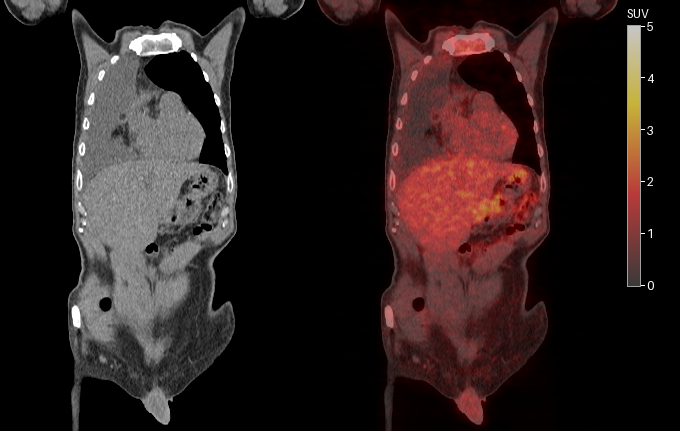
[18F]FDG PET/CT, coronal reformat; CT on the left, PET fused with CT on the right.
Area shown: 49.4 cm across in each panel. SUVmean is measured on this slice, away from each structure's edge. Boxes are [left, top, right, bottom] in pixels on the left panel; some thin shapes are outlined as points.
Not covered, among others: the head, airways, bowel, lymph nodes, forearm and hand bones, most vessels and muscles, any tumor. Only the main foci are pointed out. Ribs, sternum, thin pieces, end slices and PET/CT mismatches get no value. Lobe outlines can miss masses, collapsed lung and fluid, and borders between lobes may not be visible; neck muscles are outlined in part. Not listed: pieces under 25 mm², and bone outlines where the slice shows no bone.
The plane lies in the front part of the trunk.
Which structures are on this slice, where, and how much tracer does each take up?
Outlined structures:
Liver: [84, 159, 204, 263]; SUVmean 1.7
Left lower lobe: [202, 156, 226, 173]
Left upper lobe: outline 173,52 176,54 178,52 189,54 199,67 203,80 212,92 213,102 219,116 219,136 223,144 224,155 209,155 203,160 199,160 206,140 205,129 201,122 192,113 188,105 183,102 179,93 171,89 164,89 151,80 145,72 145,67 154,58 161,54 172,54; SUVmean 0.3
Stomach: [167, 169, 217, 224]; SUVmean 1.6
Myocardium: outline 184,112 194,116 205,131 205,140 200,153 195,156 176,155 167,141 167,129 170,122; SUVmean 1.2
Right atrium: [127, 107, 147, 145]; SUVmean 1.1
Left ventricle: [176, 120, 200, 155]; SUVmean 1.3
Right ventricle: [141, 97, 184, 158]; SUVmean 1.2
Pulmonary artery: [162, 92, 177, 98]
Right ilium: [71, 305, 80, 327]; SUVmean 1.1
Sternum: [139, 34, 172, 55]
Right ribs: [129, 39, 139, 53] and [111, 56, 117, 63] and [98, 71, 103, 80] and [88, 94, 93, 104] and [84, 118, 88, 128] and [79, 142, 83, 155] and [77, 171, 81, 188]
Left ribs: [172, 36, 180, 50] and [191, 54, 195, 61] and [203, 71, 207, 81] and [214, 96, 219, 106] and [220, 122, 224, 132] and [225, 144, 229, 155] and [227, 172, 232, 190]